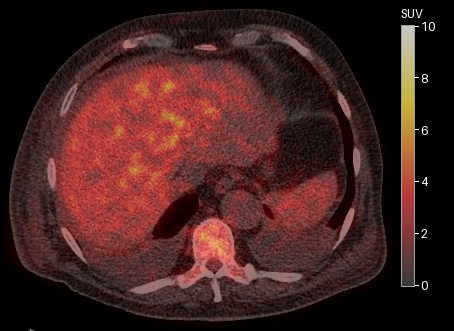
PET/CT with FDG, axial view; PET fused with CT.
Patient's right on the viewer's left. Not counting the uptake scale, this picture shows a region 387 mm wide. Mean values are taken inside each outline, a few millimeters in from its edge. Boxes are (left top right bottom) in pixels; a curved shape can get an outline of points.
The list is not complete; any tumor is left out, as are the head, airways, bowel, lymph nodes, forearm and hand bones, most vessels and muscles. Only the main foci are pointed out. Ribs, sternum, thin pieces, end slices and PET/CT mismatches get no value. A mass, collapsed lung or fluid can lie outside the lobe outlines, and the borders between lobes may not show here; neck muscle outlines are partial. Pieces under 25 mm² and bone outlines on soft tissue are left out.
Level of the lung bases and upper abdomen.
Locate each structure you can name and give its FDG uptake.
On this slice:
Liver: (59 61 260 245); mean SUV 3.1
Lower lobe of the left lung: outline 335,103 343,113 352,138 354,195 343,219 332,228 327,224 344,199 348,180 344,135 and (264 206 272 217)
Lower lobe of the right lung: (153 193 197 238); mean SUV 0.8
Spleen: (268 170 337 228); mean SUV 2.5
Stomach with its contents: (265 167 270 174)
Aorta: (221 190 261 229); mean SUV 1.5
IVC: (170 164 204 194); mean SUV 1.5
Left paraspinal muscles: (222 281 273 302); mean SUV 0.7
Right paraspinal muscles: (158 281 210 302); mean SUV 0.7
Sternum: (200 45 214 49)
Vertebrae (parts of two levels): (179 220 250 286) and (211 280 220 300); mean SUV 3.7
Right ribs: (61 86 76 116) and (48 160 55 189) and (62 229 86 262) and outline 178,275 175,282 157,289 144,293 133,291 136,287
Left ribs: (304 53 310 59) and (338 92 350 119) and (353 149 358 174) and (333 209 354 249) and (244 264 300 280)